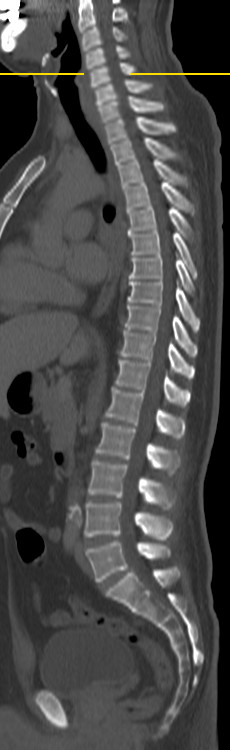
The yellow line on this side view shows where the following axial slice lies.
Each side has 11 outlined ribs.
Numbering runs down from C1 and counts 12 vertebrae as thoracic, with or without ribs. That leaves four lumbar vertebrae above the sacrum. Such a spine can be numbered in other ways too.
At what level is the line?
The slice is at C5.
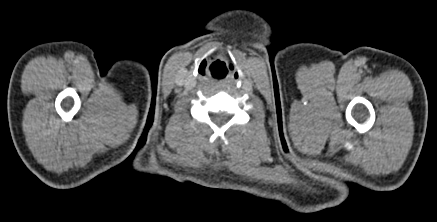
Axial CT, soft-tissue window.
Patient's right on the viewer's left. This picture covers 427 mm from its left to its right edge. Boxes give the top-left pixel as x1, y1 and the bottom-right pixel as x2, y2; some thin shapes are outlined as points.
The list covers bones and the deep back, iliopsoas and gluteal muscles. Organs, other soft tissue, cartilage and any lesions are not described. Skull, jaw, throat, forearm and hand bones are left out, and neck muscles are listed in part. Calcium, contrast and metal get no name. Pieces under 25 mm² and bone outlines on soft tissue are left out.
Labeled structures:
C5: x1=192 y1=92 x2=251 y2=142
Left humerus: x1=346 y1=96 x2=374 y2=132
Right humerus: x1=55 y1=88 x2=79 y2=121
Left paraspinal muscles (part): x1=232 y1=135 x2=238 y2=148